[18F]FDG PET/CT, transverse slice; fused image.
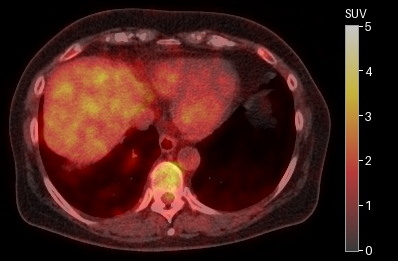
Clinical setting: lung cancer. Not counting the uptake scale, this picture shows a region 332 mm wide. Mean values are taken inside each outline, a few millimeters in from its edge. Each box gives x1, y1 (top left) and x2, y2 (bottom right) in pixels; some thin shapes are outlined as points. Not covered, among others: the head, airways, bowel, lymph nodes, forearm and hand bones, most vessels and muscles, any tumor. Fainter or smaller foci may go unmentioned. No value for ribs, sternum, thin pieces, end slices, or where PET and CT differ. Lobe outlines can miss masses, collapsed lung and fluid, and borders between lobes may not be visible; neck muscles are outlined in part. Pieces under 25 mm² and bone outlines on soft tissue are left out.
Level of the lung bases and upper abdomen.
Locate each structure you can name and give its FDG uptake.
| Structure | Location | Uptake |
|---|---|---|
| liver | x1=44 y1=57 x2=141 y2=161 | SUVmean about 2.4 |
| left lower lobe | x1=191 y1=88 x2=294 y2=210 | SUVmean about 0.4 |
| right lower lobe | x1=39 y1=107 x2=160 y2=216 | SUVmean about 0.8 |
| left upper lobe | x1=264 y1=76 x2=286 y2=87 | - |
| myocardium | x1=171 y1=60 x2=238 y2=135 | SUVmean about 1.6 |
| left ventricle | x1=185 y1=68 x2=230 y2=119 | SUVmean about 1.4 |
| right ventricle | x1=151 y1=57 x2=217 y2=99 | SUVmean about 1.6 |
| aorta | x1=178 y1=147 x2=200 y2=170 | SUVmean about 1.6 |
| inferior vena cava | x1=133 y1=108 x2=154 y2=127 | SUVmean about 1.6 |
| left deep back muscles | x1=175 y1=211 x2=223 y2=233 | SUVmean about 1.0 |
| right deep back muscles | x1=118 y1=214 x2=164 y2=236 | SUVmean about 0.9 |
| sternum | x1=164 y1=39 x2=175 y2=42 | - |
| vertebrae (parts of three levels) | x1=150 y1=162 x2=183 y2=206 and x1=151 y1=207 x2=181 y2=221 and x1=168 y1=228 x2=174 y2=235 | SUVmean about 3.0 |
| right ribs | x1=61 y1=45 x2=80 y2=59 and x1=34 y1=77 x2=43 y2=95 and x1=31 y1=119 x2=37 y2=144 and outline 45,179 79,216 90,222 95,222 95,224 84,223 68,213 53,198 45,184 and x1=135 y1=189 x2=151 y2=211 | - |
| left ribs | x1=258 y1=48 x2=275 y2=64 and x1=288 y1=76 x2=295 y2=90 and x1=295 y1=111 x2=301 y2=130 and x1=273 y1=157 x2=295 y2=196 and x1=183 y1=188 x2=220 y2=214 | - |